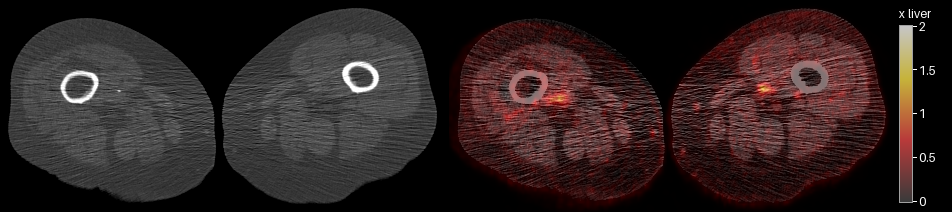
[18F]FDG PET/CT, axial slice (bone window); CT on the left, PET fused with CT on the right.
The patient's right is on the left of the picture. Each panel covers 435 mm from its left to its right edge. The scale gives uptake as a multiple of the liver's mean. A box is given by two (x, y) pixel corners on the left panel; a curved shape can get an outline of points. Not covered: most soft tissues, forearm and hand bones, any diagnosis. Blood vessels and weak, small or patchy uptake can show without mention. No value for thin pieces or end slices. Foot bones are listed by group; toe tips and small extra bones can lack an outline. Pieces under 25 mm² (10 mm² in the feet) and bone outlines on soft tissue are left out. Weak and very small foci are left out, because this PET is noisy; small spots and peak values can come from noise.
Thighs.
Left femur (341, 60)-(379, 93): about 0.1 x liver. The right femur is at (60, 70)-(98, 103), about 0.2 x liver.